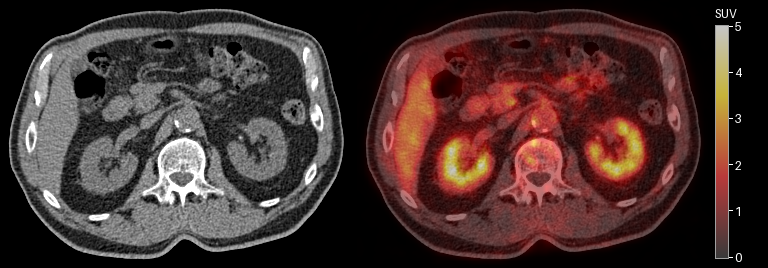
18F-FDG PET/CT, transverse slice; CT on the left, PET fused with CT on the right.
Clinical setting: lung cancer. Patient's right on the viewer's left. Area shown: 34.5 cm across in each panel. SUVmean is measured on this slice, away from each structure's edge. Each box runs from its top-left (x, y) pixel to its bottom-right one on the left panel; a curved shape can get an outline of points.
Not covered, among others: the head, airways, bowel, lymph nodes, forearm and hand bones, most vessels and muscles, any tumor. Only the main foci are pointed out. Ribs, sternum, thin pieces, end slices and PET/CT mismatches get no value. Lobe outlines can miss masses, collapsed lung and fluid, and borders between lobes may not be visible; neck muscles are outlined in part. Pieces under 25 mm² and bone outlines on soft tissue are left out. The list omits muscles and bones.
The slice passes through the abdomen.
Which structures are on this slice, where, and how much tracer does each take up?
| Structure | Location | Uptake |
|---|---|---|
| gallbladder | (73, 58) to (86, 71) | - |
| left kidney | (227, 118) to (287, 180) | mean SUV 3.0, above the liver |
| right kidney | (79, 136) to (136, 192) | mean SUV 3.1, above the liver |
| liver | (37, 47) to (86, 194) | mean SUV 2.3 |
| pancreas | (130, 82) to (159, 112) | mean SUV 1.9, below the liver |
| stomach with its contents | (145, 36) to (179, 52) | - |
| aorta | (174, 105) to (199, 131) | mean SUV 1.8, below the liver |
| IVC | (140, 112) to (159, 128) | - |
On PET there is increased uptake at (256, 167) to (262, 172), in or next to the left kidney (SUV up to 4.6 here). On PET there is increased uptake at (90, 162) to (110, 180), (91, 147) to (97, 159) and (121, 162) to (127, 169), in or next to the right kidney (highest among them: peak above the display maximum of SUV 5).